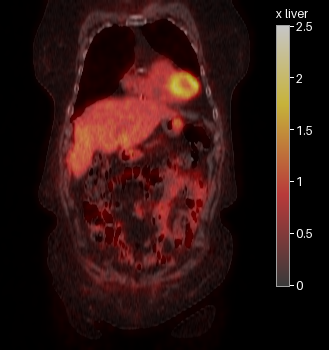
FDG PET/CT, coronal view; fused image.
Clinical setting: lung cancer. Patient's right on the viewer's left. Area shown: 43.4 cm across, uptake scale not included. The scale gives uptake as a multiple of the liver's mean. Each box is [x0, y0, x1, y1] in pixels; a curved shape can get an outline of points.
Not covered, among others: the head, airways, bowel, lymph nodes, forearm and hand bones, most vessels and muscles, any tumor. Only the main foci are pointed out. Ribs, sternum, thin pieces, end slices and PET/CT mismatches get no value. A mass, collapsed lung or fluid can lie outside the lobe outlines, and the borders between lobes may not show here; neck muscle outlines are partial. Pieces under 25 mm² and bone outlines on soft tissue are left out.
The plane lies in the front part of the trunk.
| Structure | Location | Uptake |
|---|---|---|
| liver | [69, 97, 176, 177] | mean uptake on this slice 1.0 times the whole liver's mean |
| right lower lobe | [72, 106, 83, 118] | - |
| right middle lobe | [75, 62, 128, 108] | mean uptake 0.2 times the liver's |
| left upper lobe | [142, 22, 200, 74] | mean uptake 0.1 times the liver's |
| right upper lobe | [85, 25, 134, 65] | mean uptake 0.1 times the liver's |
| stomach | [162, 116, 182, 136] and [119, 147, 142, 161] | mean uptake 0.8 times the liver's |
| myocardium | [168, 75, 197, 102] | - |
| right atrium | [121, 69, 137, 90] | mean uptake 0.7 times the liver's |
| left ventricle | [177, 81, 193, 96] | - |
| right ventricle | [136, 59, 179, 102] | mean uptake 0.8 times the liver's |
| sternum | [127, 16, 145, 24] | - |
| right ribs | [88, 34, 93, 43] and [83, 50, 85, 58] and [78, 69, 82, 74] and [75, 84, 77, 93] and [68, 106, 72, 115] | - |
| left ribs | [183, 28, 187, 33] and [192, 44, 197, 52] and [201, 66, 204, 77] and [206, 87, 210, 96] and [213, 109, 217, 118] | - |